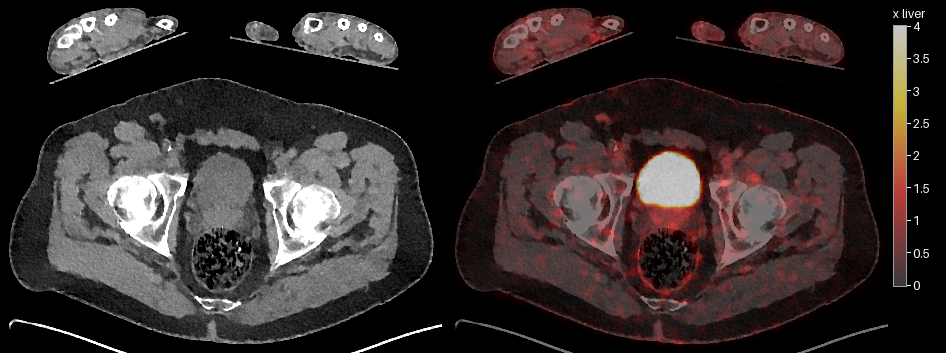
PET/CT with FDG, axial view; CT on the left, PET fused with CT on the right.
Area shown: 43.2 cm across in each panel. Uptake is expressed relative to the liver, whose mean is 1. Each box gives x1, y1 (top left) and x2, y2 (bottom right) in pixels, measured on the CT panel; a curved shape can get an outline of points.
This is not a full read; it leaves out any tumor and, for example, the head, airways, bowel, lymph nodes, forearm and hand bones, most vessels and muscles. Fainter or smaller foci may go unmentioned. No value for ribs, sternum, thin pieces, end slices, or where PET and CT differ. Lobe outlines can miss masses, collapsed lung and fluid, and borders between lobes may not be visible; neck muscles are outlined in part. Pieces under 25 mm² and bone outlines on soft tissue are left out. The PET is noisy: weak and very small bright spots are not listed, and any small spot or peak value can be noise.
Pelvic level.
Urinary bladder, x1=194 y1=154 x2=252 y2=206, peak over 4 x liver, where the scale ends. The left external iliac or femoral artery is at x1=287 y1=149 x2=297 y2=158. Right external iliac or femoral artery at x1=162 y1=142 x2=171 y2=151. Left external iliac or femoral vein: x1=275 y1=156 x2=287 y2=171. The right external iliac or femoral vein is at x1=168 y1=150 x2=180 y2=166. The left gluteus maximus is at outline 384,241 392,242 392,254 388,268 378,277 271,320 247,323 239,317 242,307 281,279 333,259 374,249, mean uptake 0.2 times the liver's. Right gluteus maximus x1=51 y1=232 x2=191 y2=315: mean uptake 0.2 times the liver's. Left gluteus medius x1=355 y1=215 x2=381 y2=248: mean uptake 0.4 times the liver's. Right gluteus medius x1=58 y1=155 x2=90 y2=234: mean uptake 0.3 times the liver's. Left gluteus minimus: outline 355,178 358,179 357,194 361,202 361,215 348,234 342,235 342,227 352,211. Right gluteus minimus outline 87,185 94,189 104,211 114,222 112,226 105,224 91,211 84,198 84,189: mean uptake 0.2 times the liver's. Left iliopsoas x1=288 y1=149 x2=332 y2=180: mean uptake 0.4 times the liver's. Right iliopsoas x1=127 y1=138 x2=163 y2=168: mean uptake 0.2 times the liver's. Left hip bone around the acetabulum, x1=262 y1=180 x2=325 y2=271, mean uptake 0.4 times the liver's. Right hip bone around the acetabulum x1=120 y1=172 x2=187 y2=257: mean uptake 0.4 times the liver's. Coccyx or lowest sacrum: x1=199 y1=298 x2=238 y2=309. Left femur x1=292 y1=184 x2=341 y2=234: mean uptake 0.1 times the liver's. Right femur, x1=107 y1=174 x2=156 y2=223, mean uptake 0.1 times the liver's.